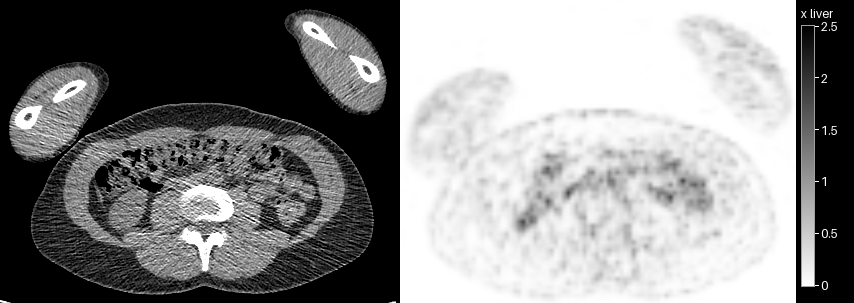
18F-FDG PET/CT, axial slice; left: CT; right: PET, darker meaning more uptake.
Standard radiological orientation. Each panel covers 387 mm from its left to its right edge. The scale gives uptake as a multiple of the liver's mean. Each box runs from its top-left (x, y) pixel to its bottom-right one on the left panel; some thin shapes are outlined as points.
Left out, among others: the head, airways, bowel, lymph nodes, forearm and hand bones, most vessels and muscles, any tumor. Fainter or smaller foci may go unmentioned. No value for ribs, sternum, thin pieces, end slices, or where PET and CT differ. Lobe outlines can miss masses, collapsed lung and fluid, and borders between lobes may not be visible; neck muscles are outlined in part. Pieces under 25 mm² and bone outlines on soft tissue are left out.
Abdominal level.
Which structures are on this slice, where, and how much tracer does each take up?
Anatomy and uptake:
- Right kidney: (109, 191) to (146, 230)
- Liver: (98, 193) to (101, 201)
- Aorta: (207, 171) to (223, 184)
- Left deep back muscles: (212, 240) to (271, 278); mean uptake 0.3 times the liver's
- Right deep back muscles: (140, 240) to (199, 278); mean uptake 0.2 times the liver's
- Left psoas: (232, 189) to (259, 228); mean uptake 0.3 times the liver's
- Right psoas: (151, 191) to (179, 228); mean uptake 0.3 times the liver's
- Vertebrae (parts of two levels): outline (195, 186) (210, 186) (225, 192) (231, 198) (233, 213) (222, 221) (209, 219) (207, 215) (217, 217) (221, 208) (214, 196) (203, 191) (184, 196) (184, 192) and (181, 229) to (188, 238) and outline (192, 231) (197, 232) (203, 242) (215, 232) (219, 232) (222, 237) (222, 244) (212, 245) (208, 252) (206, 270) (203, 270) (198, 246) (186, 241) (187, 235)